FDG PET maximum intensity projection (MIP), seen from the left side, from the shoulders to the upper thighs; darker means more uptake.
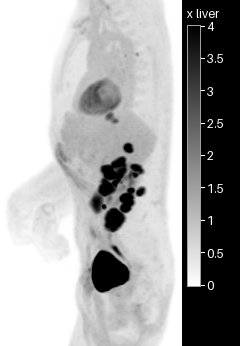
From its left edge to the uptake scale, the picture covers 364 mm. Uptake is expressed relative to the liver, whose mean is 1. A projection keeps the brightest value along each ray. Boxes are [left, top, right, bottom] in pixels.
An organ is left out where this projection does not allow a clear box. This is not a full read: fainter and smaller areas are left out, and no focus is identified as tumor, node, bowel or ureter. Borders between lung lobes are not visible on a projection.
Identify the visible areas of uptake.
[{"structure": "heart", "location": "[67, 67, 125, 123]", "uptake": "up to 3.0 x liver"}, {"structure": "liver", "location": "[58, 103, 156, 197]", "uptake": "around 1.2 on the scale as projected"}, {"structure": "bladder", "location": "[89, 249, 130, 294]", "uptake": "peak above the display maximum of 4 x liver"}, {"structure": "kidney region", "location": "[94, 161, 142, 219]", "uptake": "peak above the display maximum of 4 x liver"}]
A focus of increased uptake lies at the level of the abdomen, at [122, 142, 132, 154]; peak above the display maximum of 4 x liver. A focus of increased uptake lies at the level of the abdomen, at [127, 162, 142, 171]; peak above the display maximum of 4 x liver. There is a focus of increased uptake at the level of the chest (up to 2.9 x liver), at [104, 112, 118, 124].
Further areas of uptake project over the abdomen or pelvis at [102, 187, 135, 232], [96, 155, 127, 197], [89, 191, 103, 213], [109, 244, 122, 257], [135, 185, 145, 197] and [132, 168, 144, 178]; highest among them: peak above the display maximum of 4 x liver.